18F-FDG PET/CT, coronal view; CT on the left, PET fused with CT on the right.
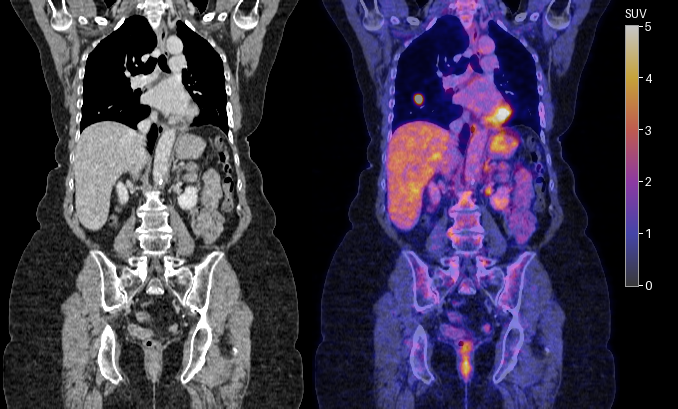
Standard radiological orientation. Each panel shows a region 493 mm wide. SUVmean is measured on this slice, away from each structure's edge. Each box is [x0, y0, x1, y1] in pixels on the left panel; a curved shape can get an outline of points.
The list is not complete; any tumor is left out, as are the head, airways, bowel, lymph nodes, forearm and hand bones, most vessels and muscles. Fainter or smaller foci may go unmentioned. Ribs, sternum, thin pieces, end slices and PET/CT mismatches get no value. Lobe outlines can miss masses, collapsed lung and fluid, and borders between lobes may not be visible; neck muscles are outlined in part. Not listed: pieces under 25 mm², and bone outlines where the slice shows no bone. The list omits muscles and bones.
The plane lies in the middle of the trunk.
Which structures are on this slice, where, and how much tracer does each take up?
| Structure | Location | Uptake |
|---|---|---|
| left adrenal | [172, 161, 179, 179] | - |
| right adrenal | [127, 167, 133, 173] | - |
| left kidney | [178, 186, 196, 209] | - |
| right kidney | [115, 180, 128, 203] | - |
| liver | [74, 122, 136, 230] | mean SUV 2.9 |
| lower lobe of the left lung | [191, 96, 228, 134] | mean SUV 0.7, well below the liver |
| lower lobe of the right lung | [80, 94, 148, 130] and [147, 126, 156, 151] | mean SUV 0.7, well below the liver |
| middle lobe of the right lung | [108, 88, 133, 102] and [97, 96, 101, 97] | - |
| upper lobe of the left lung | [177, 21, 224, 102] | mean SUV 0.5, well below the liver |
| upper lobe of the right lung | [82, 17, 154, 100] | mean SUV 0.5, well below the liver |
| pancreas | [181, 163, 197, 170] | - |
| stomach with its contents | [176, 135, 205, 158] | mean SUV 3.1, similar to the liver |
| heart muscle | [180, 105, 196, 123] | peak above the display maximum of SUV 5 |
| left atrium | [147, 81, 186, 113] | mean SUV 1.8, below the liver |
| aorta | [152, 129, 175, 183] and [166, 38, 182, 53] | mean SUV 1.9, below the liver |
| IVC | outline 152,113 156,113 156,119 149,122 149,127 144,135 143,147 146,157 142,166 138,169 137,175 133,175 133,161 136,155 135,139 139,132 137,126 | - |
| portal or splenic vein | [178, 161, 183, 166] | - |
| pulmonary artery | [170, 56, 182, 70] and [134, 75, 154, 85] | mean SUV 1.6, below the liver |
A focus of increased uptake lies in the right lung field, in or next to the lower lobe of the right lung, at [102, 94, 110, 102]; peak above the display maximum of SUV 5.
Further areas of uptake in the abdomen or pelvis: [152, 360, 154, 370]; SUV up to 4.8 here.